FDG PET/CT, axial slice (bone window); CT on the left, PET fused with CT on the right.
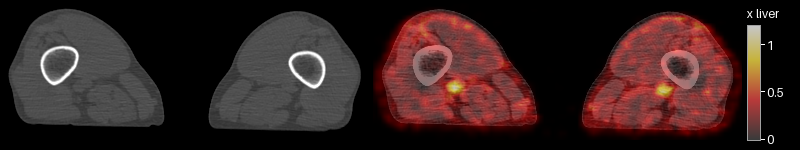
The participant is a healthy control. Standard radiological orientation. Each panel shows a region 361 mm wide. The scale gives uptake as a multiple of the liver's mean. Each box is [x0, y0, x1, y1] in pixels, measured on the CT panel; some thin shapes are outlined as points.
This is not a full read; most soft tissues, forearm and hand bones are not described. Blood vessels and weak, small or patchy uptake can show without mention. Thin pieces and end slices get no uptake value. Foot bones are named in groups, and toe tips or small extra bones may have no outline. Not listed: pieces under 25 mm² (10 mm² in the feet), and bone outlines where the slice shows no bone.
Thigh level.
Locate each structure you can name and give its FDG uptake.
The left femur is at [288, 50, 325, 89], about 0.1 x liver. Right femur [40, 45, 79, 85]: about 0.1 x liver.